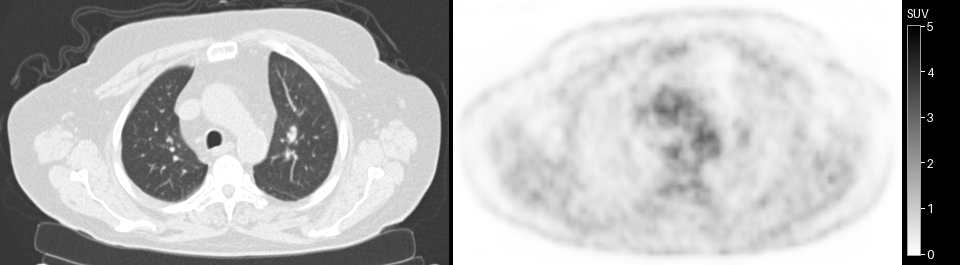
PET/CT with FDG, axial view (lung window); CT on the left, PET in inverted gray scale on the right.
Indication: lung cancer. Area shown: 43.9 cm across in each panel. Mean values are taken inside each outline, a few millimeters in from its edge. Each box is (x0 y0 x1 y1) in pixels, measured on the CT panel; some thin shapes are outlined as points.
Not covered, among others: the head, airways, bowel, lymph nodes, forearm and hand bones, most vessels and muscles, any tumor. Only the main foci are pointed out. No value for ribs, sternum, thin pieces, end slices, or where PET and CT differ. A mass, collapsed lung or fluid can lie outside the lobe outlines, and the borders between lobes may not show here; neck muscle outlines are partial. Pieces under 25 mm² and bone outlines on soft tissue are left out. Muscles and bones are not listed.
The slice passes through the chest.
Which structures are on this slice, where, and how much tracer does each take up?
Anatomy and uptake:
Lower lobe of the left lung: outline 255,180 297,199 295,201 282,201 268,195 258,187
Upper lobe of the left lung: (253 51 337 199); mean SUV 0.6
Upper lobe of the right lung: (121 66 207 201); mean SUV 0.5
Aorta: (202 83 266 162); mean SUV 2.2